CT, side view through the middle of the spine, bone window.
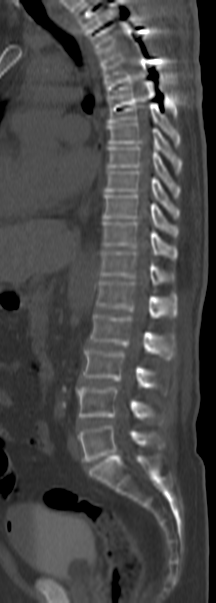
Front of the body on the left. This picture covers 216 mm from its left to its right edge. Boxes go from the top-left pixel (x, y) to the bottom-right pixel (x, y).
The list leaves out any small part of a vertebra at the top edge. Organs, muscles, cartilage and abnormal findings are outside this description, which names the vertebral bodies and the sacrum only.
The vertebral bodies shown are:
- C7: (66, 0) to (77, 10) (only partly shown)
- T1: (76, 6) to (90, 26)
- T2: (85, 12) to (111, 45)
- T3: (99, 45) to (119, 62)
- T4: (103, 60) to (127, 78)
- T5: (107, 78) to (131, 98)
- T6: (109, 99) to (138, 122)
- T7: (111, 123) to (139, 143)
- T8: (109, 147) to (139, 167)
- T9: (108, 171) to (139, 191)
- T10: (106, 195) to (138, 218)
- T11: (104, 222) to (136, 245)
- T12: (101, 252) to (136, 275)
- L1: (98, 282) to (134, 308)
- L2: (91, 315) to (130, 344)
- L3: (85, 351) to (122, 378)
- L4: (78, 387) to (116, 416)
- L5: (80, 426) to (115, 458)
- Sacrum and coccyx: (89, 453) to (181, 593)